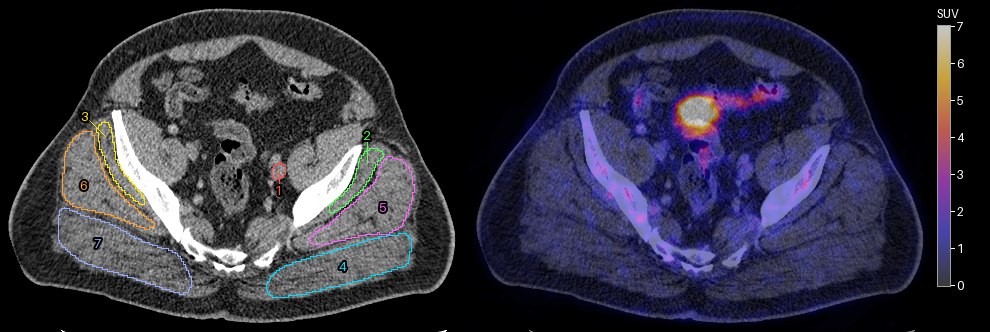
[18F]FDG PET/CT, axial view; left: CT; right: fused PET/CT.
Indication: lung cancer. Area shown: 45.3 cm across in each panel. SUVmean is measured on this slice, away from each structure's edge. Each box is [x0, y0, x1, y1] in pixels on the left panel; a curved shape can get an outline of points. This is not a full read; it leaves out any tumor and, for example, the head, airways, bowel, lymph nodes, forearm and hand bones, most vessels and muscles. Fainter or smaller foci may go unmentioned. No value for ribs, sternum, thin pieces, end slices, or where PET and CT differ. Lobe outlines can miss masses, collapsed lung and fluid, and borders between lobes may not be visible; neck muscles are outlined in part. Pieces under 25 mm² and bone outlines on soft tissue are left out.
Pelvis.
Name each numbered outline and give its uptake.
1: left iliac vein
2: left gluteus minimus, SUVmean 0.8
3: right gluteus minimus, SUVmean 0.8
4: left gluteus maximus, SUVmean 0.5
5: left gluteus medius, SUVmean 0.6
6: right gluteus medius, SUVmean 0.6
7: right gluteus maximus, SUVmean 0.6
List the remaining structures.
Left iliac artery: [272, 153, 280, 161]
Right external iliac artery: [169, 124, 177, 134]
Right iliac vein: [186, 142, 197, 160]
Left iliopsoas: [287, 124, 360, 186]; SUVmean 0.7
Right iliopsoas: [125, 113, 183, 181]; SUVmean 0.6
Left ilium: outline 356,145 360,145 360,152 345,189 311,220 296,226 293,207 302,191 325,178; SUVmean 1.6
Right ilium: outline 113,110 120,110 135,157 163,181 177,199 178,223 181,225 178,240 119,164; SUVmean 1.7
Sacrum: outline 187,230 207,250 235,250 246,255 243,269 216,269 213,264 216,256 211,251 203,253 203,260 196,260 181,241 and [255, 247, 277, 266]; SUVmean 1.1
There is also increased uptake at [208, 95, 250, 134] (peak above SUV 7, the top of the scale).